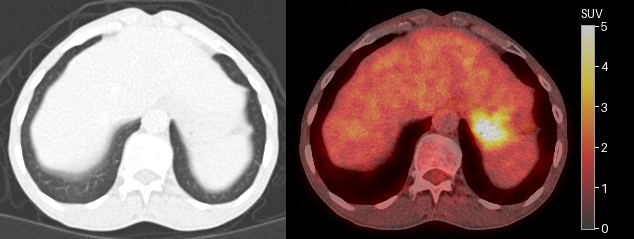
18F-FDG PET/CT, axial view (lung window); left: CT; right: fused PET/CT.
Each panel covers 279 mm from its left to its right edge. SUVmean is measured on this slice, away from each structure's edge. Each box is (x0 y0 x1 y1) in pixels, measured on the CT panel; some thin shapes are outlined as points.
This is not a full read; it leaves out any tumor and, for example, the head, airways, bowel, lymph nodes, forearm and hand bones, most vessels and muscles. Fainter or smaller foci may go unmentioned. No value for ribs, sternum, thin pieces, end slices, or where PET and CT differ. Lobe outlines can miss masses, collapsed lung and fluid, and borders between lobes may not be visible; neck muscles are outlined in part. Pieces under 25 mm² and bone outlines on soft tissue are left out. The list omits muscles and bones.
Level of the lung bases and upper abdomen.
[{"structure": "liver", "location": "(32 27 240 166)", "uptake": "SUVmean 2.0"}, {"structure": "left lower lobe", "location": "outline 215,53 229,56 255,90 265,120 265,146 259,171 239,197 228,202 207,203 195,199 176,180 170,121 174,121 185,144 192,174 207,190 217,192 231,186 252,159 250,135 253,129 246,117 247,89 230,79 213,58", "uptake": "SUVmean 0.6, well below the liver"}, {"structure": "right lower lobe", "location": "outline 98,35 97,42 69,59 41,98 29,124 29,139 35,157 49,169 80,172 101,159 119,126 138,118 140,125 126,138 117,174 105,194 85,203 59,202 39,189 26,168 22,159 21,124 35,87 47,70 67,50", "uptake": "SUVmean 0.5, well below the liver"}, {"structure": "spleen", "location": "(193 135 248 186)", "uptake": "SUVmean 1.6, below the liver"}, {"structure": "stomach", "location": "(170 98 239 145)", "uptake": "SUVmean 3.6; within 1 cm of its outline or inside it: peak above SUV 5, the top of the scale"}, {"structure": "aorta", "location": "(143 109 168 132)", "uptake": "SUVmean 1.3, below the liver"}, {"structure": "inferior vena cava", "location": "(109 103 129 122)", "uptake": "SUVmean 1.6, below the liver"}]